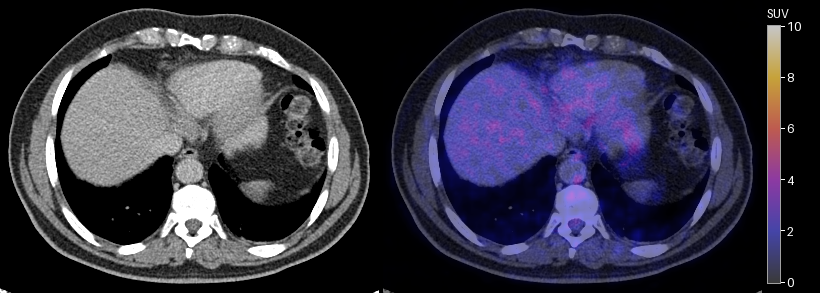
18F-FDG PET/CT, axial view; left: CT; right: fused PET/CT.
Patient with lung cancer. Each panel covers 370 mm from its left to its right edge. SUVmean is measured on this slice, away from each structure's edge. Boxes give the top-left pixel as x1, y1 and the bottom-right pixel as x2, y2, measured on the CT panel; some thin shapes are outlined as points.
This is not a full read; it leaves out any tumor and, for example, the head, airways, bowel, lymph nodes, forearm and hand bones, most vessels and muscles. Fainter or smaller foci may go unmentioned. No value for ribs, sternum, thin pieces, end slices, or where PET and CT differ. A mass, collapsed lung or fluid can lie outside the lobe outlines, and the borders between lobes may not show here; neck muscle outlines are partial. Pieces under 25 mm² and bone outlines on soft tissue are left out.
Level of the lung bases and upper abdomen.
Anatomy and uptake:
Liver: x1=61 y1=67 x2=167 y2=183; SUVmean 2.2
Left lower lobe: x1=209 y1=156 x2=324 y2=241; SUVmean 0.7
Right lower lobe: x1=55 y1=134 x2=171 y2=244; SUVmean 0.7
Right middle lobe: outline 104,57 110,57 107,64 91,73 74,91 58,123 58,110 66,88 84,68
Left upper lobe: x1=294 y1=76 x2=311 y2=90
Spleen: x1=248 y1=182 x2=267 y2=193
Myocardium: x1=214 y1=79 x2=265 y2=138; SUVmean 1.7
Right atrium: x1=172 y1=119 x2=184 y2=129
Right ventricle: x1=171 y1=60 x2=257 y2=120; SUVmean 2.0
Aorta: x1=175 y1=157 x2=204 y2=183; SUVmean 1.6
Inferior vena cava: x1=154 y1=131 x2=182 y2=153; SUVmean 1.9
Left deep back muscles: x1=195 y1=239 x2=242 y2=264; SUVmean 1.2
Right deep back muscles: x1=141 y1=238 x2=185 y2=261; SUVmean 1.0
Sternum: x1=177 y1=34 x2=204 y2=48
Vertebrae (parts of three levels): x1=174 y1=185 x2=213 y2=233 and x1=175 y1=231 x2=210 y2=246 and x1=186 y1=248 x2=191 y2=257
Right ribs: x1=100 y1=50 x2=107 y2=56 and x1=52 y1=73 x2=70 y2=115 and x1=46 y1=139 x2=57 y2=186 and x1=64 y1=208 x2=99 y2=246 and x1=161 y1=213 x2=176 y2=236 and x1=120 y1=244 x2=145 y2=253
Left ribs: x1=265 y1=50 x2=290 y2=69 and x1=312 y1=81 x2=328 y2=112 and x1=328 y1=139 x2=337 y2=172 and x1=308 y1=191 x2=327 y2=226 and x1=211 y1=216 x2=225 y2=238 and x1=248 y1=245 x2=282 y2=257